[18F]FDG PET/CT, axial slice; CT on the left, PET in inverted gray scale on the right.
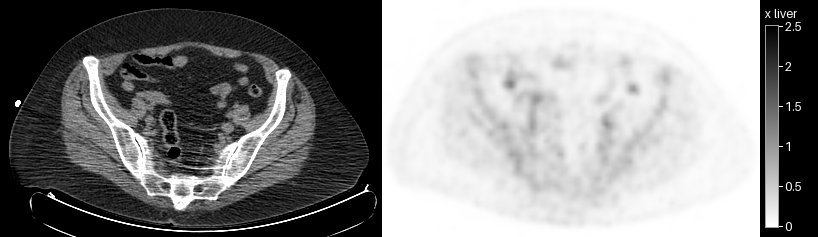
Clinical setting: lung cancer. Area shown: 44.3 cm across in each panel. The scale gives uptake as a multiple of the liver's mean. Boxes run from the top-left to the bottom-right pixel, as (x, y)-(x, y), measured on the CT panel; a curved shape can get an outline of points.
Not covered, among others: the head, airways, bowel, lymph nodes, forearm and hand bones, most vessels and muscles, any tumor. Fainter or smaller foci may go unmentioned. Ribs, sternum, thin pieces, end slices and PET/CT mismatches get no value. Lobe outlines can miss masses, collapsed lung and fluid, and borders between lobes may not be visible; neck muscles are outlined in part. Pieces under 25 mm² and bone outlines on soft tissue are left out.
Pelvis.
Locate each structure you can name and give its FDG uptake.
| Structure | Location | Uptake |
|---|---|---|
| right iliac artery | (148, 105)-(151, 109) | - |
| left iliac vein | (222, 123)-(233, 133) | - |
| right iliac vein | (145, 116)-(153, 124) | - |
| left deep back muscles | (196, 203)-(202, 206) | - |
| left gluteus maximus | outline (299, 151) (305, 152) (305, 160) (289, 177) (236, 201) (227, 204) (221, 202) (225, 193) | mean uptake 0.2 times the liver's |
| right gluteus maximus | outline (66, 133) (82, 141) (135, 179) (144, 191) (145, 198) (132, 195) (73, 160) (65, 148) | mean uptake 0.2 times the liver's |
| left gluteus medius | outline (300, 90) (308, 95) (312, 103) (313, 121) (310, 133) (292, 150) (255, 168) (255, 162) (264, 149) (295, 121) (297, 95) | mean uptake 0.2 times the liver's |
| right gluteus medius | outline (68, 83) (74, 86) (79, 106) (85, 116) (112, 143) (115, 155) (65, 126) (62, 93) | mean uptake 0.3 times the liver's |
| left gluteus minimus | outline (289, 90) (294, 101) (293, 117) (284, 131) (269, 139) (270, 133) (284, 115) | - |
| right gluteus minimus | outline (82, 71) (86, 75) (89, 99) (106, 125) (106, 131) (83, 107) (79, 90) (79, 76) | - |
| left iliopsoas | outline (274, 85) (277, 87) (274, 106) (267, 120) (258, 129) (248, 132) (229, 118) (229, 113) (235, 106) (246, 106) (251, 118) (261, 113) (268, 105) | mean uptake 0.2 times the liver's |
| right iliopsoas | (101, 86)-(146, 125) | mean uptake 0.3 times the liver's |
| left ilium | outline (279, 70) (287, 70) (290, 74) (285, 88) (283, 115) (259, 146) (245, 173) (228, 186) (225, 175) (236, 149) (235, 144) (245, 135) (260, 128) (273, 111) (278, 96) (276, 72) | mean uptake 0.6 times the liver's |
| right ilium | outline (89, 56) (98, 61) (97, 77) (104, 102) (111, 113) (136, 135) (135, 141) (141, 154) (138, 175) (133, 174) (123, 163) (109, 125) (91, 101) (89, 75) (83, 64) (83, 59) | mean uptake 0.6 times the liver's |
| sacrum | outline (137, 136) (146, 141) (154, 172) (166, 179) (172, 176) (185, 179) (209, 178) (214, 174) (210, 168) (217, 164) (222, 150) (234, 144) (235, 148) (223, 174) (226, 187) (215, 199) (194, 198) (180, 209) (174, 206) (173, 200) (167, 195) (148, 194) (140, 179) (143, 156) | mean uptake 0.4 times the liver's |